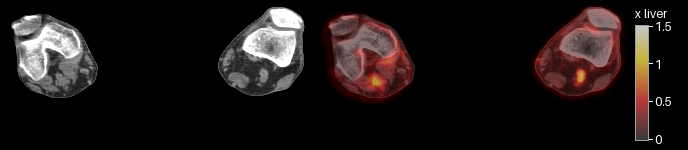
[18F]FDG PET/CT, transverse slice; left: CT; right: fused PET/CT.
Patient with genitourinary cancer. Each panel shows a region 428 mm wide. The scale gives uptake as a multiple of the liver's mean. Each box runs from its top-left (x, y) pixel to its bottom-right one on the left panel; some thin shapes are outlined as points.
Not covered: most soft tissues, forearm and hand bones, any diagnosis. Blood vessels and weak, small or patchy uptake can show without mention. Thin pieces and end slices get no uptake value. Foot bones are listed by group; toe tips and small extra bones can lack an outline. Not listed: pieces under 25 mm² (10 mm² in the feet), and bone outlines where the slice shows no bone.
Level of the knees.
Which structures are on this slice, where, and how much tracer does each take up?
On this slice:
Left femur: (242, 26) to (295, 66); mean uptake 0.1 times the liver's
Right femur: (20, 24) to (80, 79); mean uptake 0.1 times the liver's
Left patella: (270, 9) to (301, 28); mean uptake 0.1 times the liver's
Right patella: (14, 15) to (38, 34); mean uptake 0.1 times the liver's